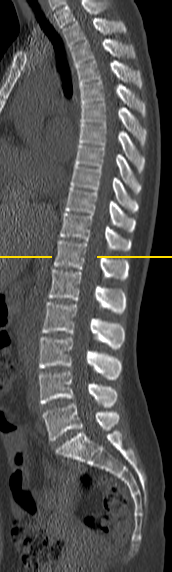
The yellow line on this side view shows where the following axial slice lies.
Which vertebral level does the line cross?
The line crosses the T12 vertebral body.
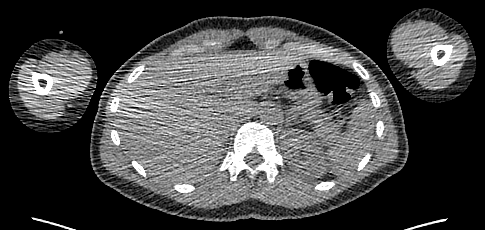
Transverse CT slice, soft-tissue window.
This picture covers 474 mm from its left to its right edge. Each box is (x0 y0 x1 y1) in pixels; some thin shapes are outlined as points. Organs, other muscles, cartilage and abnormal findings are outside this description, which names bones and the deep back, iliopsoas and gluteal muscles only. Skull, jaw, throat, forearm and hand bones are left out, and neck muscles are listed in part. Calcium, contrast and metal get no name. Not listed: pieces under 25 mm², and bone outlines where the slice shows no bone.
The T12 vertebra is at (230 122 277 181). Left 7th rib at (353 64 368 78). The left 8th rib is at (370 93 378 106). Left 9th rib at (378 121 381 135). Left 10th rib: (358 154 369 169). Left 11th rib at (316 182 334 189). Left 12th rib at (276 155 281 164). Right 7th rib at (128 65 143 81). Right 8th rib: (111 97 118 110). Right 9th rib at (111 130 118 144). Right 10th rib: (131 161 144 175). The right 11th rib is at (175 185 192 192). Right 12th rib at (221 153 232 169). Left humerus at (430 44 452 65). Right humerus: (32 73 52 94). Left deep back muscles: (258 178 314 204). The right deep back muscles are at (195 174 249 203).